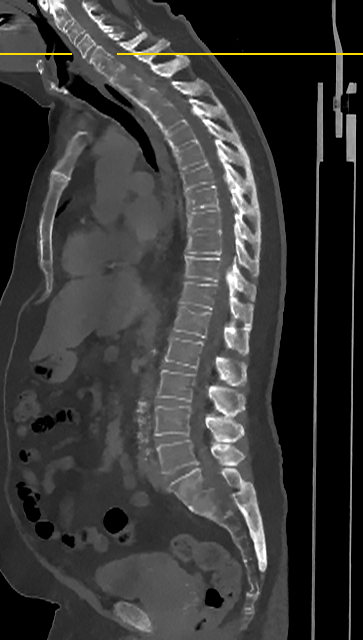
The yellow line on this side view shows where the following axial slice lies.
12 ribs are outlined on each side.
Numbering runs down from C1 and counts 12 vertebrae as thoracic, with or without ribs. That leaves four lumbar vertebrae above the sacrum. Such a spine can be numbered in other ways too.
The slice is at C5.
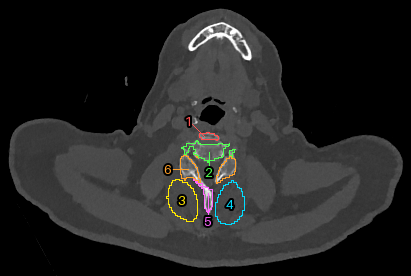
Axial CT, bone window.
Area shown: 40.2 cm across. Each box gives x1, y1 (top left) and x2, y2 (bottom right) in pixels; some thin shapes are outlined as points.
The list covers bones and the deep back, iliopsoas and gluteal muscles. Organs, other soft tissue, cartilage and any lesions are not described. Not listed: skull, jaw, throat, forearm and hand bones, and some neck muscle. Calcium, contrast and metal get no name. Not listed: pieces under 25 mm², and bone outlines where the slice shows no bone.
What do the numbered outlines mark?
1: C4
2: C5
3: right paraspinal muscles (part)
4: left paraspinal muscles (part)
5: C7
6: C6